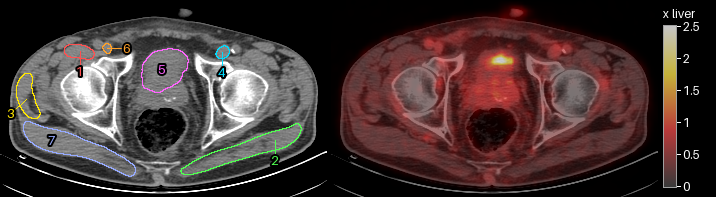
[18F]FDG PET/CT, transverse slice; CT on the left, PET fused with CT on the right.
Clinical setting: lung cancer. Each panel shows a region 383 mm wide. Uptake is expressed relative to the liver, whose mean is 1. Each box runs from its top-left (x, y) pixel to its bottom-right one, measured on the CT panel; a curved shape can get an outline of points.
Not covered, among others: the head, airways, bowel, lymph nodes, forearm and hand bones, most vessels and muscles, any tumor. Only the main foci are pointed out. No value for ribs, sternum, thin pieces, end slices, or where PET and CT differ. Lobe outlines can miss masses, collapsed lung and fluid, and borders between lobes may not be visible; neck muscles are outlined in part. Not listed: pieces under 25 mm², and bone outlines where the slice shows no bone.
The slice passes through the pelvis.
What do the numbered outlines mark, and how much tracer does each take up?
1: right iliopsoas muscle, about 0.3 x liver
2: left gluteus maximus, about 0.3 x liver
3: right gluteus medius, about 0.3 x liver
4: left external iliac or femoral vein
5: bladder, peak above the display maximum of 2.5 x liver
6: right femoral vein
7: right gluteus maximus, about 0.3 x liver
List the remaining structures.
Left external iliac or femoral artery: (230, 45) to (240, 53)
Right femoral artery: (93, 40) to (102, 48)
Left gluteus minimus: (277, 80) to (285, 101)
Right gluteus minimus: (35, 84) to (53, 112)
Left iliopsoas muscle: (236, 49) to (265, 66); about 0.3 x liver
Left pelvic bone around the acetabulum: outline (196, 56) (214, 63) (227, 62) (232, 67) (233, 73) (225, 83) (221, 87) (217, 84) (215, 86) (214, 96) (230, 109) (252, 118) (205, 147) (205, 135) (211, 120) (210, 95) (207, 80) (196, 68); about 0.3 x liver
Right pelvic bone around the acetabulum: outline (130, 54) (131, 64) (117, 82) (114, 107) (117, 131) (113, 139) (83, 123) (74, 113) (76, 110) (87, 110) (96, 104) (107, 88) (90, 68) (91, 64) (100, 58) (121, 59); about 0.4 x liver
Coccyx or lowest sacrum: (144, 162) to (178, 171)
Left femur: (220, 69) to (268, 117); about 0.1 x liver
Right femur: (60, 66) to (106, 112); about 0.2 x liver
Increased uptake in or close to the bladder lies at (163, 57) to (175, 63); peak above the display maximum of 2.5 x liver.